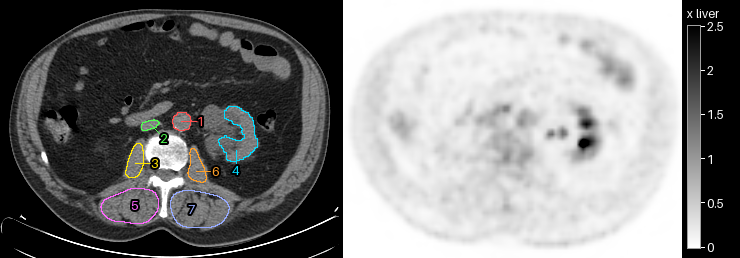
[18F]FDG PET/CT, axial slice; CT on the left, PET in inverted gray scale on the right.
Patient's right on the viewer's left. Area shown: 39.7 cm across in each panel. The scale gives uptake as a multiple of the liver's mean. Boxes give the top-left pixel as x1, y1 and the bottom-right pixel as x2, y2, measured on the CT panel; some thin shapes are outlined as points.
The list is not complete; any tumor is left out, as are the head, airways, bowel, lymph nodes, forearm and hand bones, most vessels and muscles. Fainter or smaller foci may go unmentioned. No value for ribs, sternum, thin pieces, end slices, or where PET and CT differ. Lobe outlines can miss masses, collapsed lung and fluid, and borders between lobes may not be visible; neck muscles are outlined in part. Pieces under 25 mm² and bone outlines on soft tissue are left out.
Abdomen.
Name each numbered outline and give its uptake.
1: aorta, mean uptake 0.9 times the liver's
2: inferior vena cava
3: right psoas, mean uptake 0.4 times the liver's
4: left kidney, mean uptake 1.4 times the liver's
5: right deep back muscles, mean uptake 0.3 times the liver's
6: left psoas, mean uptake 0.3 times the liver's
7: left deep back muscles, mean uptake 0.3 times the liver's
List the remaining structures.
Vertebra: x1=146 y1=135 x2=186 y2=170 and outline 154,177 163,182 181,179 180,183 171,186 167,191 165,216 160,215 162,188 153,184 152,178; mean uptake 0.8 times the liver's
Right rib: x1=42 y1=153 x2=47 y2=164
On PET there is increased uptake at x1=236 y1=138 x2=248 y2=148 and x1=240 y1=121 x2=246 y2=126, in or next to the left kidney (highest among them: peak above 2.5 times the liver's mean, the top of the scale).